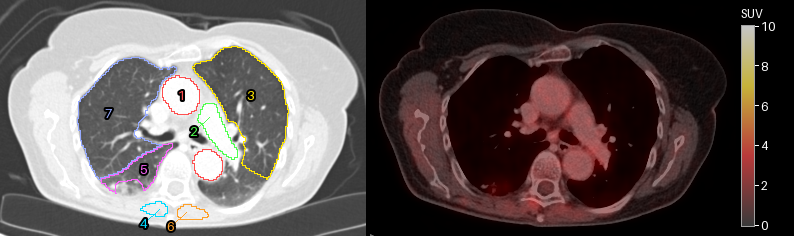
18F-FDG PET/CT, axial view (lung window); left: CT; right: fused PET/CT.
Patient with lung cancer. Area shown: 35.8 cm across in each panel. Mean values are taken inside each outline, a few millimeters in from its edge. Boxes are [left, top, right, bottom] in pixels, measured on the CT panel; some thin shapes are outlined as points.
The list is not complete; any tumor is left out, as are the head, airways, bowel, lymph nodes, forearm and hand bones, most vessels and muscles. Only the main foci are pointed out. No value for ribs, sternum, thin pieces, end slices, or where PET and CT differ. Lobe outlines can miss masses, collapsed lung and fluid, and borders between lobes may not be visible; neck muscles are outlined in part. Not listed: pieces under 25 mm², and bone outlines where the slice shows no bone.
Thoracic level.
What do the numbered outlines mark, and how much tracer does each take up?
1: aorta, SUVmean 1.9
2: pulmonary artery, SUVmean 1.9
3: left upper lobe, SUVmean 0.5
4: right deep back muscles, SUVmean 1.8
5: right lower lobe, SUVmean 0.8
6: left deep back muscles, SUVmean 1.7
7: right upper lobe, SUVmean 0.5
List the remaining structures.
Left lower lobe: [198, 164, 267, 207]; SUVmean 0.8
Left scapula: [283, 136, 313, 185]
Right scapula: outline 46,110 58,117 50,135 50,140 55,146 53,153 63,166 69,180 78,188 78,195 74,188 61,183 63,171 53,156 47,137 53,121 45,116
Sternum: [169, 47, 200, 62]
Vertebrae (parts of two levels): [148, 152, 194, 205] and [168, 214, 173, 220]; SUVmean 1.7
Right ribs: [94, 60, 114, 80] and [72, 97, 79, 111] and [71, 117, 74, 130] and [74, 135, 79, 150] and [81, 160, 102, 193]
Left ribs: [275, 71, 290, 88] and [286, 98, 294, 113] and [288, 123, 291, 137] and [277, 147, 285, 168] and [225, 195, 261, 211]